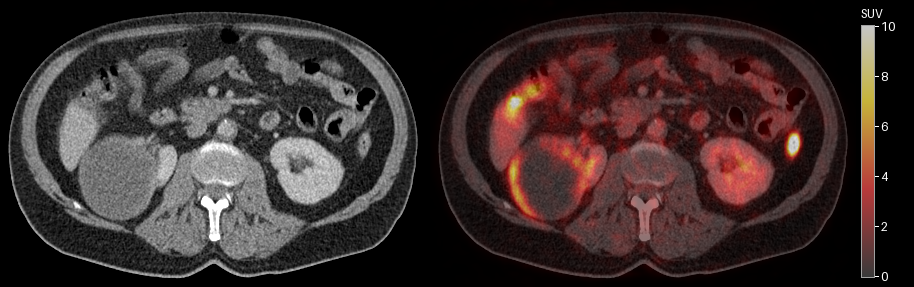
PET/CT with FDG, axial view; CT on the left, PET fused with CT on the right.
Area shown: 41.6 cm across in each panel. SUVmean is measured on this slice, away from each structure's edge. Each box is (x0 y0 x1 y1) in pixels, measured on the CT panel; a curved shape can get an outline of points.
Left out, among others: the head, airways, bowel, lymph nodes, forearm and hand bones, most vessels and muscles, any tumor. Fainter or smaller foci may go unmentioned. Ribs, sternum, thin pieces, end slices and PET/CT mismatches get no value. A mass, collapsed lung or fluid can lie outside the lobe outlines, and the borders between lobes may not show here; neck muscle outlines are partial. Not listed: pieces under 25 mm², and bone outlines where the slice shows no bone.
Abdominal level.
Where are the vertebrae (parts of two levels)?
At (201 143 235 153) and (201 197 228 239).
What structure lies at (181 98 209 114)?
Pancreas, SUVmean 1.7.
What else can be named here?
Aorta: (216 120 235 137); SUVmean 2.2
Liver: (59 104 97 169) and (89 200 106 214); SUVmean 2.1 away from the focus
Right kidney: (79 138 175 193); SUVmean 3.6
Left kidney: (270 138 343 203); SUVmean 3.0
Left deep back muscles: (221 209 289 256); SUVmean 0.8
Inferior vena cava: (187 121 206 137); SUVmean 1.8
Right psoas: (166 155 189 197); SUVmean 1.2
Left psoas: (243 160 266 202); SUVmean 0.7
Right deep back muscles: (141 207 205 251); SUVmean 0.8
Increased uptake in or close to the left kidney lies at (295 172 301 185) and (305 153 325 176); brightest of these: peak SUV 5.6 in this picture. Increased uptake in or close to the right kidney lies at (78 158 101 215), (131 147 140 157) and (142 156 165 188); highest among them: peak SUV 8.1 in this picture.
There is a focus of increased uptake at the edge of the liver (peak above SUV 10, the top of the scale), at (73 82 114 123).
Further areas of uptake in the abdomen or pelvis: (356 132 369 156); peak above SUV 10, the top of the scale.